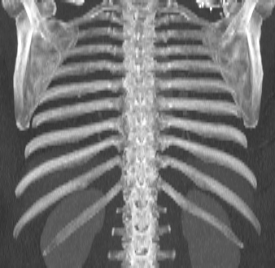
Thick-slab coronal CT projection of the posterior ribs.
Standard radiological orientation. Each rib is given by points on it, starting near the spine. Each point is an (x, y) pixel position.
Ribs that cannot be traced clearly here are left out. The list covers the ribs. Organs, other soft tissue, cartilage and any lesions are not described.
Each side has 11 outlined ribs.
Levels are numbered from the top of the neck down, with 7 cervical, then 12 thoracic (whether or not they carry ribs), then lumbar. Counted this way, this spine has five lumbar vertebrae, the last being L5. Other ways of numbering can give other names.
Right 1st rib: (111, 5) (90, 12)
Left 1st rib: (169, 8)
Right 2nd rib: (110, 17) (89, 21)
Left 2nd rib: (168, 19)
Right 3rd rib: (109, 32) (88, 34)
Left 3rd rib: (168, 35) (188, 34)
Right 4th rib: (109, 48) (88, 49)
Left 4th rib: (167, 50) (188, 49)
Right 5th rib: (109, 65) (88, 68) (67, 71)
Left 5th rib: (167, 65) (188, 65) (209, 66)
Right 6th rib: (109, 85) (88, 88) (67, 91)
Left 6th rib: (167, 83) (188, 83) (209, 85)
Right 7th rib: (110, 103) (89, 107) (68, 111)
Left 7th rib: (168, 102) (189, 103) (210, 107)
Right 8th rib: (110, 123) (90, 129) (69, 135)
Left 8th rib: (169, 121) (190, 126) (211, 130)
Right 9th rib: (111, 140) (90, 151) (69, 160)
Left 9th rib: (169, 140) (190, 147) (211, 155)
Right 10th rib: (111, 163) (90, 175) (69, 186)
Left 10th rib: (169, 161) (190, 171) (211, 183)
Right 11th rib: (111, 193) (90, 211) (69, 228)
Left 11th rib: (169, 189) (190, 206) (211, 219)